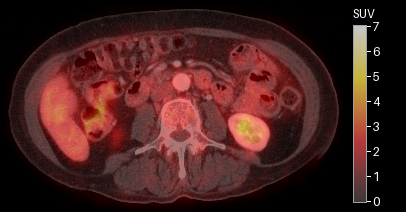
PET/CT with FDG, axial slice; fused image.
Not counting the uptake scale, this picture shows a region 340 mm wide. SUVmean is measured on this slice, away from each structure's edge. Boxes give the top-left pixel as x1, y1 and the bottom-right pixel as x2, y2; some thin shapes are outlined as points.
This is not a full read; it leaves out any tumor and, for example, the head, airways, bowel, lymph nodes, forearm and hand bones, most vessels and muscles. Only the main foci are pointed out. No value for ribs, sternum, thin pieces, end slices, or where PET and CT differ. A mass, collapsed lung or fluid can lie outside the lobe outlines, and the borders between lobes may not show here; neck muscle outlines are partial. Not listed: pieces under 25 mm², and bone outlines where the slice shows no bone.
The slice passes through the abdomen.
On this slice:
Left kidney: x1=228 y1=113 x2=269 y2=151; SUVmean 3.5, above the liver
Liver: x1=40 y1=75 x2=89 y2=160; SUVmean 2.8
Aorta: x1=173 y1=73 x2=189 y2=91; SUVmean 2.2, below the liver
Inferior vena cava: x1=151 y1=82 x2=172 y2=100; SUVmean 2.0, below the liver
Left deep back muscles: x1=187 y1=152 x2=244 y2=189; SUVmean 0.8
Right deep back muscles: x1=116 y1=153 x2=176 y2=194; SUVmean 0.8
Left psoas: x1=204 y1=102 x2=226 y2=138; SUVmean 1.1
Right psoas: x1=131 y1=105 x2=153 y2=140; SUVmean 0.8
Vertebra: outline 174,99 189,101 200,121 200,131 211,141 224,145 224,148 219,148 207,144 196,151 192,143 185,144 184,177 179,177 179,156 172,144 167,146 164,143 158,151 148,148 136,152 159,137 162,107; SUVmean 2.2
On PET there is increased uptake at x1=238 y1=122 x2=246 y2=130, in or next to the left kidney (peak SUV 4.8 in this picture).